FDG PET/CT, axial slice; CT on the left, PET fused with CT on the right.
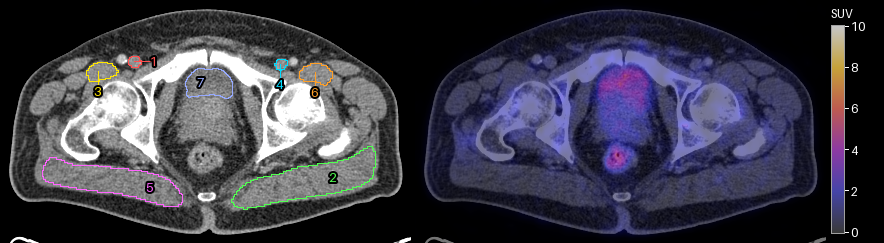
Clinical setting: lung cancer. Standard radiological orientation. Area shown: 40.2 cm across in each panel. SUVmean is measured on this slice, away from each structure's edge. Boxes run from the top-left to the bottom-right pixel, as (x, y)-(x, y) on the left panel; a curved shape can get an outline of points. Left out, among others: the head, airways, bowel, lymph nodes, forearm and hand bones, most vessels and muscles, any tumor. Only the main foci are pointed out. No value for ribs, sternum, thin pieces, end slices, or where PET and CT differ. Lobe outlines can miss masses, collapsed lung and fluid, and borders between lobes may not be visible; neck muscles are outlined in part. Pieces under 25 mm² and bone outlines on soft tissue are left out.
Pelvis.
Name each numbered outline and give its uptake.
1: right femoral vein
2: left gluteus maximus, SUVmean 0.6
3: right iliopsoas, SUVmean 0.6
4: left femoral vein
5: right gluteus maximus, SUVmean 0.5
6: left iliopsoas, SUVmean 0.8
7: urinary bladder, peak SUV 4.8 in this picture
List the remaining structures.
Left femoral artery: (290, 57)-(296, 65)
Right femoral artery: (117, 54)-(125, 64)
Left hip bone: outline (216, 50) (238, 56) (265, 76) (285, 80) (281, 89) (270, 96) (267, 110) (271, 119) (281, 120) (304, 133) (301, 139) (257, 161) (263, 141) (262, 100) (253, 85) (246, 85) (222, 65) (211, 64) (211, 53); SUVmean 1.4
Right hip bone: outline (193, 50) (204, 50) (205, 61) (194, 64) (175, 81) (160, 82) (153, 91) (152, 138) (158, 156) (154, 161) (122, 136) (126, 123) (140, 114) (144, 116) (148, 104) (134, 82) (159, 70) (177, 53); SUVmean 1.4
Coccyx or lowest sacrum: (197, 193)-(215, 201)
Left femur: (275, 82)-(327, 130) and (320, 128)-(349, 156); SUVmean 0.9
Right femur: (61, 80)-(140, 160); SUVmean 1.1
Increased uptake in or close to the urinary bladder lies at (208, 74)-(213, 80); peak SUV 4.8 in this picture.